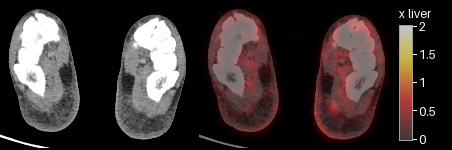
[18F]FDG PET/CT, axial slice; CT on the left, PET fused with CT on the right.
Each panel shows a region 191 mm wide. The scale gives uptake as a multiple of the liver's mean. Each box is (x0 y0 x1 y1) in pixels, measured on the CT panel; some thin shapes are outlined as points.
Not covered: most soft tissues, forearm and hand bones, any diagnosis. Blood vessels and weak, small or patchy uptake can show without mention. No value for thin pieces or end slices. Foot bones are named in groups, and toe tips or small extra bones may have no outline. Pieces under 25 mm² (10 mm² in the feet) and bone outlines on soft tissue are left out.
The slice passes through the ankles or feet.
The left tarsal bones are at (133 18 178 103), about 0.1 x liver. The right tarsal bones are at (14 13 59 96), about 0.1 x liver.